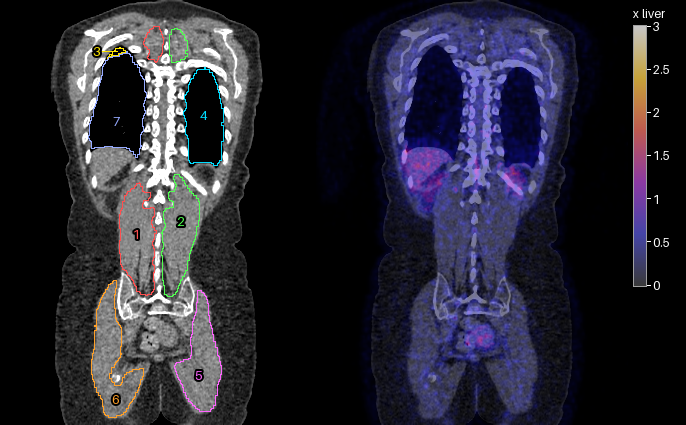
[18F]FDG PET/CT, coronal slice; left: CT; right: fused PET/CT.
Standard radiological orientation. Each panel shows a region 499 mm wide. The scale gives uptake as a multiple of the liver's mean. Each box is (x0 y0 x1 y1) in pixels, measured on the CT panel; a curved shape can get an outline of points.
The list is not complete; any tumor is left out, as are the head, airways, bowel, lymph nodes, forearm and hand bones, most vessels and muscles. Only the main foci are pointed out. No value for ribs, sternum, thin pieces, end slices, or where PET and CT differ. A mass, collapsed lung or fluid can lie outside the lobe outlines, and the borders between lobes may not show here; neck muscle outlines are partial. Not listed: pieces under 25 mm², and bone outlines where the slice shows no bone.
The plane lies in the back part of the trunk.
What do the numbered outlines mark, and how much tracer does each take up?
1: right deep back muscles, mean uptake 0.2 times the liver's
2: left deep back muscles, mean uptake 0.3 times the liver's
3: right upper lobe
4: left lower lobe, mean uptake 0.3 times the liver's
5: left gluteus maximus, mean uptake 0.2 times the liver's
6: right gluteus maximus, mean uptake 0.2 times the liver's
7: right lower lobe, mean uptake 0.2 times the liver's
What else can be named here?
Liver: (91 148 132 185); mean uptake on this slice 0.9 times the whole liver's mean
Left ilium: (179 276 194 314); mean uptake 0.2 times the liver's
Right ilium: (117 273 133 320); mean uptake 0.2 times the liver's
Right ischium: (115 375 119 381)
Sacrum: outline 158,284 160,286 159,294 170,301 164,302 157,296 153,301 145,302 137,316 129,317 130,312 127,303 138,296 149,299 156,295 and (148 302 185 316); mean uptake 0.4 times the liver's
Left scapula: outline 219,29 228,29 229,31 226,34 225,41 235,56 234,77 235,81 240,86 240,90 235,97 233,78 234,59 222,35 219,33
Right scapula: outline 89,29 96,32 110,30 109,33 104,34 95,42 93,49 87,54 84,67 84,88 80,90 77,81 83,74 85,54 94,43 94,38 85,33; mean uptake 0.3 times the liver's
Vertebrae (parts of 15 levels): (164 29 167 33) and (164 42 167 49) and (160 53 168 62) and (146 62 184 78) and (152 76 161 85) and (168 78 180 91) and (154 89 158 102) and (168 89 174 102) and (168 106 173 119) and (153 107 157 118) and (152 122 158 135) and (167 122 174 140) and (150 139 158 156) and (166 139 175 156) and (147 158 174 185) and (146 179 150 188) and (169 182 173 190) and (153 191 164 203) and (144 201 147 206) and (155 212 160 223) and (155 233 159 247) and (155 252 158 264) and (154 268 158 280); mean uptake 0.5 times the liver's
Right ribs: outline 122,34 130,34 132,37 131,39 115,41 101,52 106,42 and (129 45 140 52) and (94 59 103 71) and (138 60 145 66) and (145 73 150 81) and (92 78 98 90) and (147 88 151 97) and (89 98 95 110) and (146 106 151 115) and (83 117 88 126) and (144 125 150 131) and (82 133 86 143) and (142 144 148 148) and (85 149 89 163) and (135 164 142 170) and (92 177 95 187)
Left ribs: (202 47 220 59) and outline 188,60 201,60 202,62 217,66 225,73 226,80 208,65 186,66 and (180 75 189 83) and (219 86 228 99) and (177 91 183 99) and (224 107 229 122) and (175 107 181 113) and (176 125 183 131) and (225 130 231 143) and (180 147 187 154) and (223 152 227 165) and outline 181,170 187,171 190,179 194,184 198,185 200,188 203,189 206,194 202,194 201,192 197,191 196,188 183,175 and (213 182 218 192)